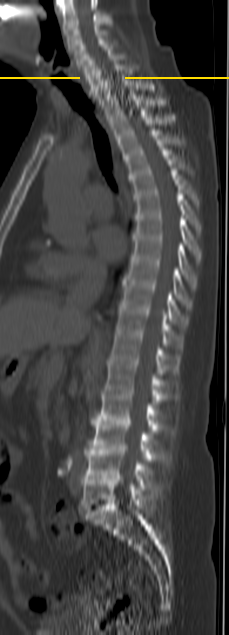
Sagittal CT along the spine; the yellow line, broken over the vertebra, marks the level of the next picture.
The line crosses the C6 vertebral body.
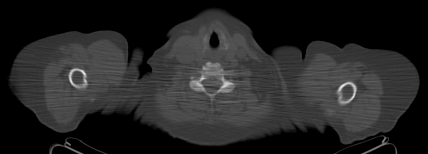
CT, axial slice, bone window.
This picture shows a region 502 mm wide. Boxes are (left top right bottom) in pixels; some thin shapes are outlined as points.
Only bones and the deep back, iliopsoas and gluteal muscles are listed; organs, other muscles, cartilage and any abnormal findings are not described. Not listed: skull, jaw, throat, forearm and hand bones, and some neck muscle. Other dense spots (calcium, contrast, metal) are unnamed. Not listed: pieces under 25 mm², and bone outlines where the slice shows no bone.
On this slice:
Part of C5: (206 62 219 67)
C6: (197 66 235 85) and (217 89 229 92)
Part of C7: (190 81 216 95) and (218 82 236 90)
Left humerus: (337 81 356 105)
Right humerus: (68 67 87 89)
Left paraspinal muscles (part): (217 96 237 117)
Right paraspinal muscles (part): (180 93 204 115)